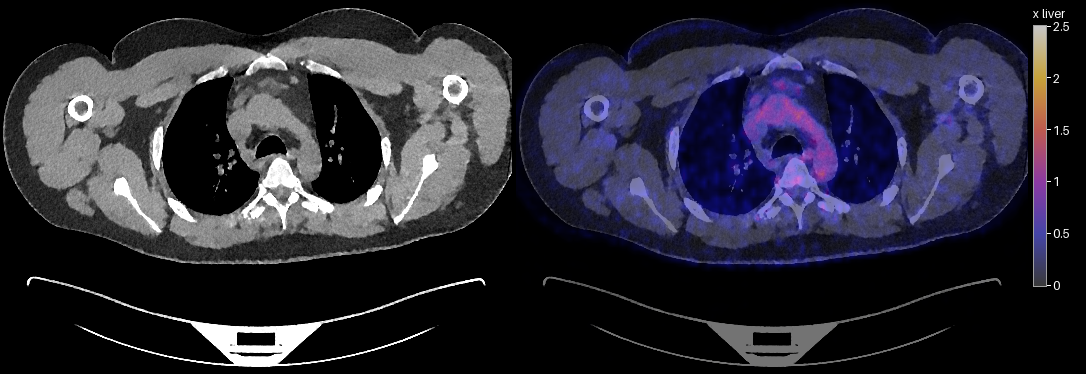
18F-FDG PET/CT, transverse slice; CT on the left, PET fused with CT on the right.
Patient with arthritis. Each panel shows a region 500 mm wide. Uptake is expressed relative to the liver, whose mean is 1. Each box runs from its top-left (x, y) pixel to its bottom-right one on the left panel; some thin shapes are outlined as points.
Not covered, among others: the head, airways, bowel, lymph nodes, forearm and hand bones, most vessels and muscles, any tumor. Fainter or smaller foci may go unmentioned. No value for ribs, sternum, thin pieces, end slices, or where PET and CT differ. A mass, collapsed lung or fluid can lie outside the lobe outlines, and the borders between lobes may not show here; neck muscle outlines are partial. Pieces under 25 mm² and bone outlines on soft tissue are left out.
The slice passes through the chest.
| Structure | Location | Uptake |
|---|---|---|
| left lower lobe | (313, 181) to (360, 203) | - |
| right lower lobe | (245, 185) to (257, 201) | - |
| left upper lobe | (308, 73) to (381, 195) | mean uptake 0.3 times the liver's |
| right upper lobe | (163, 76) to (258, 215) | mean uptake 0.3 times the liver's |
| aorta | (247, 95) to (289, 124) and (298, 139) to (321, 181) | mean uptake 0.9 times the liver's |
| left deep back muscles | (288, 206) to (322, 227) | mean uptake 0.2 times the liver's |
| right deep back muscles | (246, 208) to (279, 231) | mean uptake 0.3 times the liver's |
| left humerus | (444, 73) to (467, 101) | mean uptake 0.3 times the liver's |
| right humerus | (67, 95) to (92, 120) | mean uptake 0.3 times the liver's |
| left scapula | outline (427, 156) (433, 156) (435, 159) (435, 172) (421, 185) (412, 206) (398, 223) (396, 217) (404, 212) (421, 183) | - |
| right scapula | outline (118, 179) (125, 179) (135, 204) (140, 212) (158, 228) (158, 232) (153, 230) (128, 199) (116, 195) (113, 185) | - |
| sternum | (247, 54) to (284, 73) | - |
| vertebrae (parts of two levels) | (264, 161) to (297, 187) and (250, 191) to (277, 219) and (288, 191) to (298, 203) and (299, 199) to (318, 212) and (279, 208) to (286, 230) | mean uptake 0.6 times the liver's |
| right ribs | (197, 68) to (222, 82) and (154, 128) to (162, 168) and (238, 183) to (266, 218) and (169, 199) to (194, 221) | - |
| left ribs | (308, 62) to (340, 78) and (381, 139) to (390, 165) and outline (298, 182) (307, 193) (330, 203) (340, 210) (325, 211) (320, 209) (314, 201) (301, 195) (296, 190) (295, 187) and (365, 186) to (380, 205) | - |